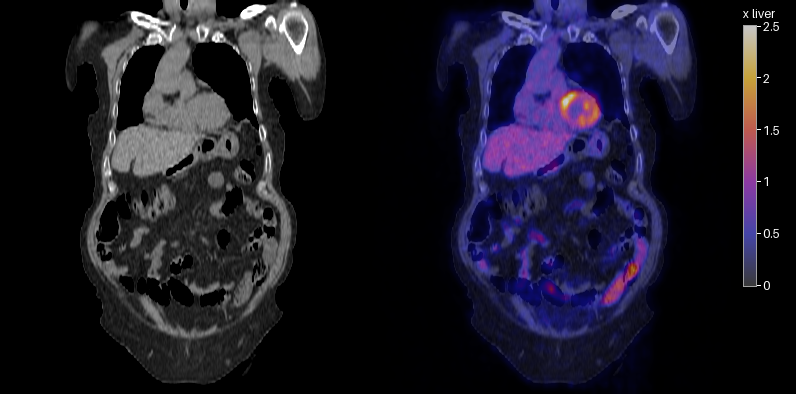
PET/CT with FDG, coronal slice; CT on the left, PET fused with CT on the right.
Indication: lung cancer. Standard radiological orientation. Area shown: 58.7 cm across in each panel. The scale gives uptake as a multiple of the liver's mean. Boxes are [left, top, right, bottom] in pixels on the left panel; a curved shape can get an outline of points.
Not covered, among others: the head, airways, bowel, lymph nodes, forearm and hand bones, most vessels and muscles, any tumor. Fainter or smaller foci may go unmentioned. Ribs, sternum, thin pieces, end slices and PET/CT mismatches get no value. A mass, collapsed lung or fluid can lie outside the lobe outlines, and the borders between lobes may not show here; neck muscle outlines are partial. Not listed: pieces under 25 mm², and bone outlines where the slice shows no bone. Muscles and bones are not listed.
The plane lies in the front part of the trunk.
Outlined structures:
- Liver: [112, 128, 204, 177]; here 0.9 times the whole liver's mean
- Right middle lobe: [117, 88, 148, 127]; mean uptake 0.2 times the liver's
- Left upper lobe: [193, 44, 256, 127]; mean uptake 0.2 times the liver's
- Right upper lobe: [122, 47, 162, 96]; mean uptake 0.2 times the liver's
- Stomach: outline 222,134 234,134 238,141 238,152 232,158 223,158 222,155 216,155 215,158 210,158 209,162 201,162 199,158 195,165 190,165 189,168 186,168 185,171 180,171 179,174 173,174 172,177 166,177 163,174 165,169 168,169 169,166 174,166 175,163 179,163 180,159 183,159 187,153 191,153 197,141 202,141 203,138 215,138 216,141 219,141; mean uptake 0.5 times the liver's
- Myocardium: [186, 91, 229, 130]; mean uptake 1.7 times the liver's
- Right atrium: [142, 88, 167, 124]; mean uptake 0.7 times the liver's
- Left ventricle: [196, 97, 222, 124]; mean uptake 1.1 times the liver's
- Right ventricle: [162, 91, 198, 130]; mean uptake 0.7 times the liver's
- Aorta: [155, 44, 188, 93]; mean uptake 0.6 times the liver's
- Pulmonary artery: [179, 72, 194, 93]; mean uptake 0.7 times the liver's